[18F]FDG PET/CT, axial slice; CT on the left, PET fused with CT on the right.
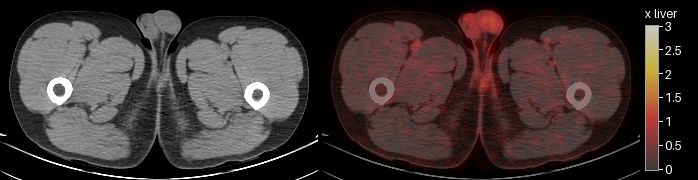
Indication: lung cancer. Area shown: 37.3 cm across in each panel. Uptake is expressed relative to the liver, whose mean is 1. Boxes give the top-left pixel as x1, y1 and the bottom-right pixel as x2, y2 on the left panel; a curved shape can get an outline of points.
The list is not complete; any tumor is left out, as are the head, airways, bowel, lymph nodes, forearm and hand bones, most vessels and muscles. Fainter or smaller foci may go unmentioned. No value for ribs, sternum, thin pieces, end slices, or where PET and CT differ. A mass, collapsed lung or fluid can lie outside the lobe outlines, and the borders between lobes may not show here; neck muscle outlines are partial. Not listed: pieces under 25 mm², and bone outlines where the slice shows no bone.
Upper thighs.
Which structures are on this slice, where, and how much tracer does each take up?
Structures:
Left gluteus maximus: x1=192 y1=114 x2=264 y2=154; mean uptake 0.2 times the liver's
Right gluteus maximus: x1=49 y1=110 x2=122 y2=155; mean uptake 0.2 times the liver's
Left femur: x1=244 y1=82 x2=269 y2=109; mean uptake 0.3 times the liver's
Right femur: x1=47 y1=77 x2=72 y2=104; mean uptake 0.3 times the liver's